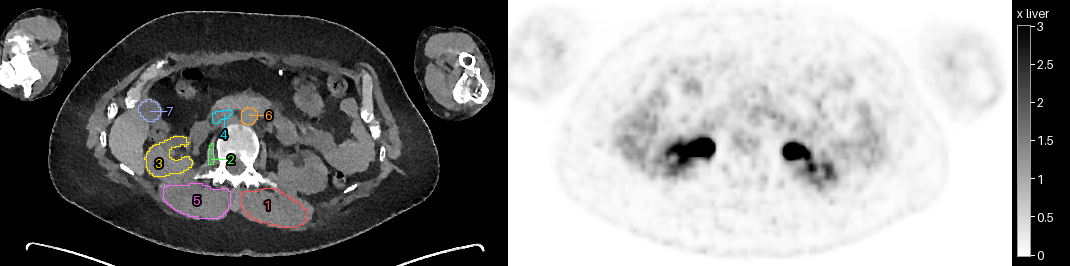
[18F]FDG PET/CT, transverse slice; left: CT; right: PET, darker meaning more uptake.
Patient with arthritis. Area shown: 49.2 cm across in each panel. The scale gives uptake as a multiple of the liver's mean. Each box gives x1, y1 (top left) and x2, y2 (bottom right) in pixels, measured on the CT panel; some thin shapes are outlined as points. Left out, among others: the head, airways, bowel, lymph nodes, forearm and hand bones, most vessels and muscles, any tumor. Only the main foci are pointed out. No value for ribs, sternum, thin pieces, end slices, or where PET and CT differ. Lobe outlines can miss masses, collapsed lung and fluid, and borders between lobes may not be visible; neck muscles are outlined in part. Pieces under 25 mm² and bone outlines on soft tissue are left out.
The slice passes through the abdomen.
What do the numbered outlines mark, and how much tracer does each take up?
1: left paraspinal muscles, about 0.1 x liver
2: right psoas muscle
3: right kidney, about 1.7 x liver
4: IVC
5: right paraspinal muscles, about 0.2 x liver
6: aorta, about 0.8 x liver
7: gallbladder, about 0.7 x liver
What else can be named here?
Left kidney: x1=279 y1=153 x2=327 y2=193; about 1.4 x liver
Liver: x1=109 y1=107 x2=148 y2=173; here 1.0 times the whole liver's mean
Stomach with its contents: x1=298 y1=90 x2=320 y2=110
Left psoas muscle: x1=260 y1=148 x2=265 y2=167 and x1=281 y1=183 x2=288 y2=188
Right humerus: x1=10 y1=50 x2=39 y2=93; about 0.1 x liver
Vertebra: x1=213 y1=124 x2=258 y2=189; about 0.7 x liver
Right ribs: x1=124 y1=97 x2=134 y2=107 and x1=107 y1=105 x2=116 y2=117 and x1=100 y1=132 x2=105 y2=145 and x1=121 y1=165 x2=133 y2=174
Left ribs: x1=361 y1=111 x2=373 y2=121 and x1=371 y1=126 x2=379 y2=137 and x1=380 y1=148 x2=384 y2=161 and x1=345 y1=185 x2=356 y2=191
Increased uptake in or close to the left kidney lies at x1=275 y1=142 x2=308 y2=172 and x1=315 y1=164 x2=323 y2=178; brightest of these: peak above the display maximum of 3 x liver. Increased uptake in or close to the right kidney lies at x1=157 y1=137 x2=207 y2=167; peak above the display maximum of 3 x liver.